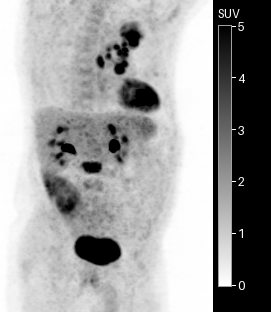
FDG PET maximum intensity projection (MIP), seen from 35° right of the front (right anterior oblique), shoulders to thighs, in inverted gray scale.
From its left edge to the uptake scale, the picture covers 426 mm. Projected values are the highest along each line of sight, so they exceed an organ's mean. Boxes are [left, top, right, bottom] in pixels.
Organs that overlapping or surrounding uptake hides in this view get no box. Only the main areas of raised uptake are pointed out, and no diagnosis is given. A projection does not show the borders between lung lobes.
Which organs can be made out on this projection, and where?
Heart, [95, 67, 165, 117], peak over SUV 5, where the scale ends. Left kidney [100, 121, 138, 176]: peak over SUV 5, where the scale ends. Right kidney, [38, 118, 82, 174], peak over SUV 5, where the scale ends. Urinary bladder [72, 233, 122, 267]: peak over SUV 5, where the scale ends.
An area of increased uptake lies in the chest, left of the midline, covering [104, 22, 144, 75]; peak over SUV 5, where the scale ends. There is a focus of increased uptake in the chest, near the midline (peak over SUV 5, where the scale ends), at [95, 54, 105, 69]. Focal uptake over the spine, at [81, 161, 101, 173]: peak over SUV 5, where the scale ends.
Further increased uptake at [56, 196, 77, 213] and [45, 179, 51, 191] (highest among them: peak over SUV 5, where the scale ends) lies outside the named organs, though on this projection it may overlap them.